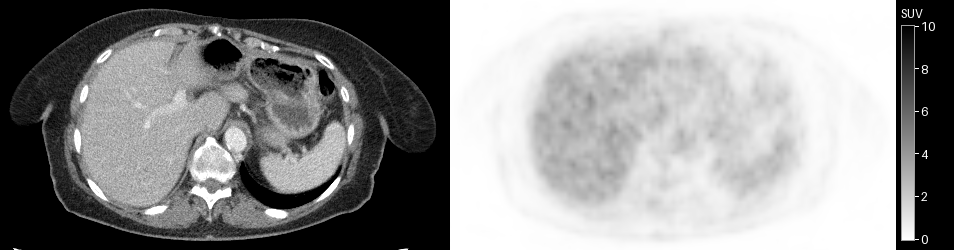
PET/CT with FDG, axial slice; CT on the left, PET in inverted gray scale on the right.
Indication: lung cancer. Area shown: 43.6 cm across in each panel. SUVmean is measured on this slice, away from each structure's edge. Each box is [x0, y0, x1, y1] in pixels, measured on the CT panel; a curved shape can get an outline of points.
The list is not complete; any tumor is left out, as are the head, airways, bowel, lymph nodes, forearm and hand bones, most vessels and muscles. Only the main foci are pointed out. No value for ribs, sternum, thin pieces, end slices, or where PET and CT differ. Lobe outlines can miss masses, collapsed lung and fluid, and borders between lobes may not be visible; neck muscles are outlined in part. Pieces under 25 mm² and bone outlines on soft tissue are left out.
Level of the lung bases and upper abdomen.
Liver [81, 40, 229, 205]: SUVmean 2.8. Left lower lobe: outline 241,165 258,185 278,194 312,191 337,175 322,193 303,204 272,207 259,201 247,188 241,176. Pancreas at [226, 86, 245, 99]. Spleen, [259, 122, 345, 191], SUVmean 2.2, below the liver. Stomach [203, 39, 322, 147]: SUVmean 1.6, below the liver. Aorta, [224, 126, 246, 151], SUVmean 2.4, similar to the liver. The inferior vena cava is at [183, 120, 205, 138], SUVmean 2.1, below the liver. Portal and splenic vein at [170, 88, 186, 108]. Left deep back muscles [215, 200, 266, 225]: SUVmean 0.8. Right deep back muscles, [155, 199, 205, 224], SUVmean 1.0. Vertebrae (parts of two levels): [195, 137, 228, 158] and [190, 169, 232, 181] and outline 195,186 199,189 205,189 210,196 215,192 229,189 229,196 216,199 209,207 202,196 190,193. Right ribs at [96, 51, 109, 62] and [81, 86, 86, 102] and [75, 129, 80, 151] and [89, 180, 108, 201] and [147, 206, 166, 213]. Left ribs: [316, 55, 332, 68] and [341, 88, 348, 101] and [347, 126, 352, 144] and [316, 179, 339, 201] and [266, 209, 286, 218].